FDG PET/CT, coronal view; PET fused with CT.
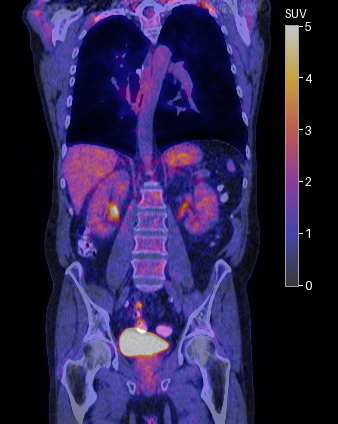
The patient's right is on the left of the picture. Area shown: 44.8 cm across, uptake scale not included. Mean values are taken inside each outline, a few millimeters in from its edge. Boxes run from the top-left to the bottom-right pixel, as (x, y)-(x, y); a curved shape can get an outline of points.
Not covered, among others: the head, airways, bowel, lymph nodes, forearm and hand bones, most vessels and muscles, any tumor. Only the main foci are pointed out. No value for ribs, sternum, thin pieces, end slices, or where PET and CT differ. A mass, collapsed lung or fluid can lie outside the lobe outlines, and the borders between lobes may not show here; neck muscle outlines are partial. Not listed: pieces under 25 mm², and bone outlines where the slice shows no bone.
The plane lies in the middle of the trunk.
Left adrenal: (168, 167)-(178, 179). Right adrenal: (118, 158)-(124, 164). Bladder (120, 332)-(167, 355): peak above the display maximum of SUV 5. The left kidney is at (183, 182)-(217, 234), mean SUV 2.0. The right kidney is at (86, 169)-(128, 235), mean SUV 2.0. Liver, (64, 144)-(117, 211), mean SUV 2.3. The lower lobe of the left lung is at (155, 54)-(246, 157), mean SUV 0.3. The lower lobe of the right lung is at (66, 99)-(135, 155) and (134, 64)-(140, 68), mean SUV 0.3. Middle lobe of the right lung at (73, 114)-(84, 123). Upper lobe of the left lung, (158, 6)-(229, 65), mean SUV 0.5. Upper lobe of the right lung, (72, 15)-(148, 117), mean SUV 0.4. The pancreas is at (194, 169)-(208, 175). The spleen is at (226, 159)-(234, 172). Stomach with its contents (165, 143)-(201, 164): mean SUV 2.5. Aorta, (138, 45)-(170, 162), mean SUV 1.4. Left iliac vein (165, 281)-(180, 310): mean SUV 1.1. Right iliac vein: (119, 287)-(128, 303). The pulmonary artery is at (175, 68)-(192, 93), mean SUV 1.4. Left paraspinal muscles: (155, 0)-(163, 1). Right paraspinal muscles at (123, 0)-(138, 7). Left gluteus medius, (220, 274)-(237, 350), mean SUV 0.7. Right gluteus medius, (55, 276)-(74, 361), mean SUV 0.7. The left gluteus minimus is at (210, 291)-(225, 350), mean SUV 0.8. Right gluteus minimus (69, 289)-(88, 357): mean SUV 0.8. Left iliopsoas muscle, outline (169, 212) (177, 227) (182, 247) (187, 255) (190, 276) (189, 292) (203, 289) (209, 279) (210, 272) (214, 270) (215, 279) (210, 292) (199, 305) (189, 312) (183, 309) (181, 296) (169, 273) (169, 227) (167, 224), mean SUV 0.9. Right psoas muscle, (106, 203)-(133, 288), mean SUV 1.0. The right iliopsoas muscle is at (84, 283)-(112, 309), mean SUV 0.7. Left iliac bone and acetabulum outline (218, 259) (222, 259) (229, 266) (229, 271) (219, 281) (210, 304) (208, 324) (213, 332) (213, 337) (211, 339) (197, 337) (192, 340) (182, 349) (182, 363) (179, 365) (178, 349) (188, 317) (211, 292) (216, 279) (215, 263): mean SUV 1.0. Left ischiopubic ramus: (161, 377)-(170, 391). Right iliac bone and acetabulum, outline (73, 261) (77, 261) (80, 265) (80, 280) (86, 294) (107, 311) (108, 331) (117, 355) (117, 369) (114, 369) (111, 365) (108, 367) (106, 365) (109, 358) (110, 362) (112, 358) (102, 344) (84, 340) (89, 327) (89, 311) (72, 276) (66, 273) (67, 266), mean SUV 0.9. Right ischiopubic ramus at (127, 381)-(133, 393). The sacrum is at (134, 283)-(161, 292), mean SUV 1.4. The left femur is at (185, 334)-(229, 423), mean SUV 0.6. Right femur, (61, 340)-(110, 423), mean SUV 0.5. The left scapula is at outline (220, 0) (236, 0) (237, 12) (241, 17) (242, 15) (244, 17) (248, 44) (245, 44) (237, 29) (234, 13) (228, 5), mean SUV 0.8. Right scapula, (52, 8)-(81, 44) and (42, 0)-(50, 1), mean SUV 1.1. Vertebrae (parts of 8 levels), (136, 0)-(160, 10) and outline (168, 2) (170, 3) (167, 7) (158, 15) (160, 29) (141, 31) (139, 17) (125, 12) (125, 9) (133, 13) (141, 11) (142, 16) (147, 21) (150, 21) (155, 16) (155, 9) (163, 8) and (144, 32)-(159, 44) and (144, 180)-(157, 185) and (138, 189)-(165, 207) and (134, 212)-(167, 232) and (132, 235)-(166, 254) and (131, 259)-(165, 279), mean SUV 1.7. Right ribs at (95, 9)-(126, 20) and (79, 30)-(85, 38) and (73, 47)-(77, 57) and (70, 66)-(75, 74) and (70, 77)-(74, 85) and (67, 96)-(71, 106) and (65, 116)-(69, 128) and (62, 144)-(65, 157) and (61, 178)-(64, 187) and (69, 208)-(72, 213). Left ribs at (166, 0)-(195, 10) and (208, 9)-(215, 16) and (221, 26)-(226, 33) and (227, 45)-(231, 53) and (230, 64)-(234, 72) and (237, 86)-(241, 97) and (241, 113)-(247, 125) and (245, 144)-(248, 157) and (243, 178)-(246, 187).
On PET there is increased uptake at (109, 204)-(117, 217), in or next to the right kidney (peak above the display maximum of SUV 5).
Further areas of uptake in the abdomen or pelvis: (137, 304)-(140, 307); SUV up to 4.6 here.